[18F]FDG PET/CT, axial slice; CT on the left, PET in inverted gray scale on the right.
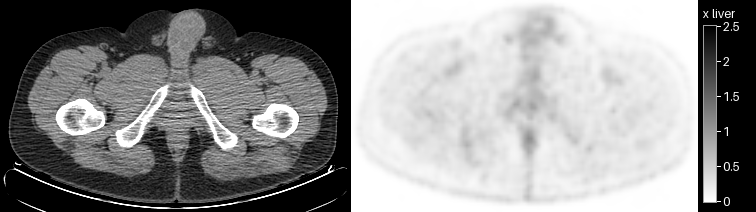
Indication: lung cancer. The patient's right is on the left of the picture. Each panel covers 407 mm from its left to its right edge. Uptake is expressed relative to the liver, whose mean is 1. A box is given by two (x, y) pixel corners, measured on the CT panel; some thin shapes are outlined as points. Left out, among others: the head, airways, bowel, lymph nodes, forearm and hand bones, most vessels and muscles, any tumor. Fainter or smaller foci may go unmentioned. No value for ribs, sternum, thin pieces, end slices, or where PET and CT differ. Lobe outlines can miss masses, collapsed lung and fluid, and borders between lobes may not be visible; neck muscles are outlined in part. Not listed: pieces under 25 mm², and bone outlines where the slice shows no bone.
The slice passes through the pelvis.
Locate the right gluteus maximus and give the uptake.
At (68, 143)-(152, 175); mean uptake 0.3 times the liver's.
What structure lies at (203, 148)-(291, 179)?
Left gluteus maximus, mean uptake 0.2 times the liver's.
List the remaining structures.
Right inferior pubic (ischiopubic) ramus and ischium: outline (164, 86) (167, 86) (166, 94) (144, 125) (139, 139) (131, 146) (121, 146) (116, 132) (132, 123) (155, 92); mean uptake 0.4 times the liver's
Right femur: (56, 98)-(104, 135); mean uptake 0.4 times the liver's
Left femur: (253, 103)-(298, 137); mean uptake 0.3 times the liver's
Left inferior pubic (ischiopubic) ramus and ischium: outline (191, 86) (202, 94) (217, 120) (236, 137) (236, 143) (231, 148) (223, 149) (215, 140) (190, 93); mean uptake 0.5 times the liver's